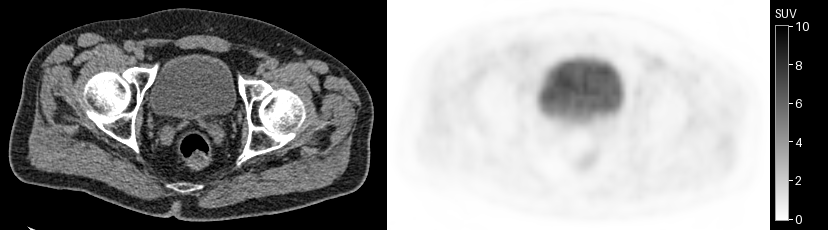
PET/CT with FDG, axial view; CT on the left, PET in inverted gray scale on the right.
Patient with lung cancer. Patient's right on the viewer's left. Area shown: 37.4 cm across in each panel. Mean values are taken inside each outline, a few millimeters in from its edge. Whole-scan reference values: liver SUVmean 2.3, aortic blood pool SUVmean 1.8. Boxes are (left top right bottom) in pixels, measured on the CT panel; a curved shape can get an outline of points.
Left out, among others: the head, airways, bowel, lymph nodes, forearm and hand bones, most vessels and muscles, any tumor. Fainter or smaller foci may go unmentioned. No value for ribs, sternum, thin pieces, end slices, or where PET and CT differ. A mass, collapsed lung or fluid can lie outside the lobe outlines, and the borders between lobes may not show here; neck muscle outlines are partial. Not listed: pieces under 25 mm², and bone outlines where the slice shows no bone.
The slice passes through the pelvis.
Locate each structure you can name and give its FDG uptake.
Bladder (150 55 235 115): SUV up to 7.2 here. Left external iliac or femoral artery: (267 58 278 68). Right external iliac or femoral artery: (123 41 133 51). The left external iliac or femoral vein is at (256 65 266 73). Right external iliac or femoral vein: (134 48 144 59). Left gluteus maximus, (203 154 346 205), mean SUV 0.7. Right gluteus maximus, (33 131 158 197), mean SUV 0.6. The left gluteus medius is at (310 142 332 156). Right gluteus medius (39 80 67 130): mean SUV 1.0. The left gluteus minimus is at (307 109 326 136). Right gluteus minimus at outline 63,92 69,94 72,104 87,118 89,125 82,124 72,114 63,110. The left iliopsoas muscle is at (265 63 310 85), mean SUV 0.9. Right iliopsoas muscle (91 43 129 67): mean SUV 0.9. Left pelvic bone around the acetabulum, (237 75 293 164), mean SUV 0.8. The right pelvic bone around the acetabulum is at outline 156,65 155,79 142,94 133,123 136,151 103,131 91,118 93,112 112,111 119,105 125,96 125,85 119,77 126,69 153,68, mean SUV 0.7. Coccyx or lowest sacrum at (171 183 199 191). The left femur is at (259 88 306 133), mean SUV 0.5. Right femur (83 71 130 116): mean SUV 0.5.